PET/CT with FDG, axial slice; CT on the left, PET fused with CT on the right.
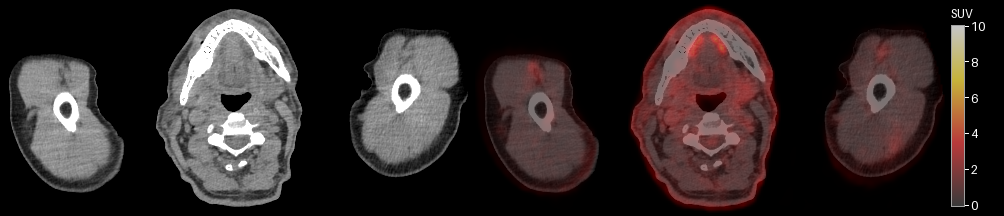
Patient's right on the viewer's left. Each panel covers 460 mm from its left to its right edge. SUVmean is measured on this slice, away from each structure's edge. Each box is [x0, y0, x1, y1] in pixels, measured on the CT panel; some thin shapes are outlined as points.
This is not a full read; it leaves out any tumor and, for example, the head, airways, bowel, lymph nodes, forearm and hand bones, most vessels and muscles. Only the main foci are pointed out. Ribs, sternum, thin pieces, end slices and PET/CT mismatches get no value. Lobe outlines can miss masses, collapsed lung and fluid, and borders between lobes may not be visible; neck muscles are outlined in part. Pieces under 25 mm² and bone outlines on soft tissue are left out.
Level of the upper cervical spine.
Left humerus, [392, 73, 419, 112], SUVmean about 0.2. Right humerus, [53, 92, 78, 131], SUVmean about 0.4. The cervical vertebrae (parts of two levels) are at [228, 113, 243, 122] and [223, 122, 263, 142] and [208, 134, 222, 143] and [251, 139, 259, 145] and [213, 140, 226, 148] and [227, 147, 244, 155] and [239, 160, 245, 166] and [226, 164, 231, 169].
There is a focus of increased uptake at the level of the upper neck, over 4 cm in front of the spine, near the midline (peak SUV 4.6 in this picture), at [237, 36, 249, 51]. Focal uptake at the level of the upper neck, over 4 cm in front of the spine, at [215, 37, 226, 54]: peak SUV 4.2 in this picture.